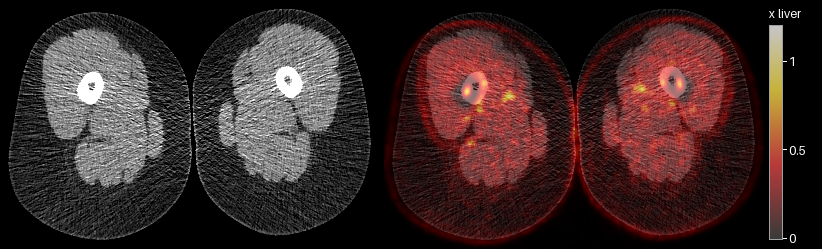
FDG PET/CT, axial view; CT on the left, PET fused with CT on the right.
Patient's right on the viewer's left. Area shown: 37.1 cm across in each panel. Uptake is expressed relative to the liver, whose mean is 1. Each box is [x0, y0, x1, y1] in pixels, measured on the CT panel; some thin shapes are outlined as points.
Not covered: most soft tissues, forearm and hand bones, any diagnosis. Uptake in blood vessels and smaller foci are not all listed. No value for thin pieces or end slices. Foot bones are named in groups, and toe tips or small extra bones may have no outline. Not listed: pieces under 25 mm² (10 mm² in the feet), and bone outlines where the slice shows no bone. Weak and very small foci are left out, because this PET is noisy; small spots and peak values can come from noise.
Thighs.
| Structure | Location | Uptake |
|---|---|---|
| left femur | [275, 66, 302, 98] | mean uptake 0.3 times the liver's |
| right femur | [77, 71, 103, 104] | mean uptake 0.3 times the liver's |